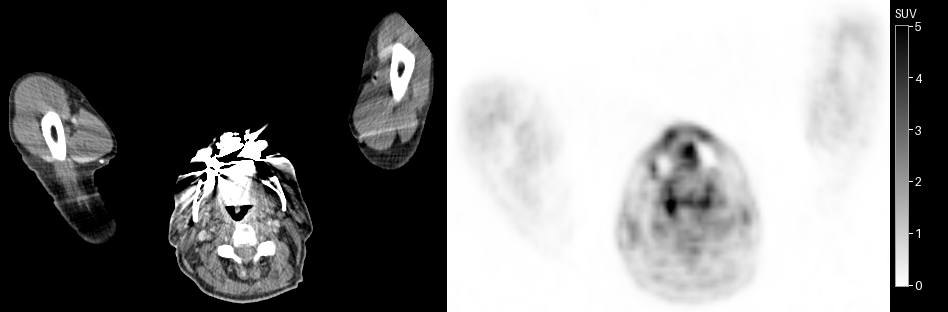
18F-FDG PET/CT, transverse slice; CT on the left, PET in inverted gray scale on the right.
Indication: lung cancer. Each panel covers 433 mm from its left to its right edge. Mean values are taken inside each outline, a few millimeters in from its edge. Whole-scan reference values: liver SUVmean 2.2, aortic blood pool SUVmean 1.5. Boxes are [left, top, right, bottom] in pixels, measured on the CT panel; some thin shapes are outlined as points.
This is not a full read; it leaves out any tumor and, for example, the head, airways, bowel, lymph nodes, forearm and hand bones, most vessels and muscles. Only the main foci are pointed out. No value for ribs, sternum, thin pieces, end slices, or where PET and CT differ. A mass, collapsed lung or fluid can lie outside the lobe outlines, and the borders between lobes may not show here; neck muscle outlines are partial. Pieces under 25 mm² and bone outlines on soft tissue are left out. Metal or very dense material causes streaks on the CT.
Level of the upper cervical spine.
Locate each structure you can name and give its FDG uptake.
| Structure | Location | Uptake |
|---|---|---|
| left humerus | [391, 41, 413, 101] | SUVmean 0.4 |
| right humerus | [42, 109, 65, 160] | SUVmean 0.5 |
| cervical vertebrae (parts of two levels) | [234, 225, 254, 242] and [258, 242, 274, 250] and [218, 245, 231, 256] and [254, 248, 273, 261] and [224, 251, 240, 262] | - |
A focus of increased uptake lies at the level of the upper neck, near the midline, in front of the spine, at [215, 180, 265, 217]; peak above SUV 5, the top of the scale. A focus of increased uptake lies at the level of the upper neck, over 4 cm in front of the spine, near the midline, at [232, 142, 250, 169]; peak above SUV 5, the top of the scale. There is a focus of increased uptake at the level of the upper neck, over 4 cm in front of the spine (peak SUV 4.3 in this picture), at [216, 130, 229, 146]. There is a focus of increased uptake at the level of the upper neck, over 4 cm in front of the spine, near the midline (peak SUV 3.6 in this picture), at [250, 131, 261, 138].